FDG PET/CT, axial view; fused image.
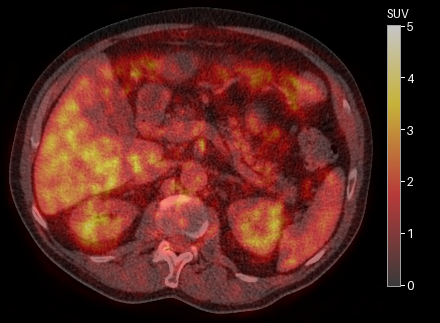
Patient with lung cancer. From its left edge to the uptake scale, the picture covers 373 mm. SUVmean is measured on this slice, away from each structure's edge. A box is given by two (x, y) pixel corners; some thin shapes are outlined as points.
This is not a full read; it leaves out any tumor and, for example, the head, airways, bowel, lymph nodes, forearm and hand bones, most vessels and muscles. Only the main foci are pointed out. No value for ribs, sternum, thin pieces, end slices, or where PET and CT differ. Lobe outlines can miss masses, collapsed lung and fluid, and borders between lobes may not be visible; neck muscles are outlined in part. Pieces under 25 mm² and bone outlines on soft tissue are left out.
Abdomen.
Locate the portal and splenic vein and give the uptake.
At (159, 121)-(224, 149) and outline (233, 156) (237, 156) (245, 167) (257, 174) (263, 181) (263, 186) (258, 186) (247, 180) (233, 166) (231, 160); SUVmean about 1.6.
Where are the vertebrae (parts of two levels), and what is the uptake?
At (162, 194)-(187, 206) and (185, 221)-(207, 237) and (153, 241)-(167, 261) and (162, 250)-(192, 286); SUVmean about 1.2.
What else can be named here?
Left psoas: (208, 219)-(217, 246)
Inferior vena cava: (134, 162)-(166, 183); SUVmean about 1.9
Gallbladder: (97, 79)-(132, 129); SUVmean about 1.5
Right psoas: (138, 207)-(153, 240); SUVmean about 1.0
Left deep back muscles: (182, 261)-(260, 300); SUVmean about 0.8
Right deep back muscles: (96, 256)-(164, 289); SUVmean about 0.8
Left ribs: (347, 173)-(355, 200) and (305, 251)-(323, 264) and (236, 273)-(255, 281)
Right kidney: (70, 199)-(137, 240); SUVmean about 2.3
Aorta: (181, 164)-(206, 190); SUVmean about 1.8
Left adrenal gland: (219, 173)-(241, 183)
Right ribs: (33, 207)-(46, 227) and (91, 256)-(113, 261)
Left kidney: (227, 198)-(280, 254); SUVmean about 2.3
Spleen: (276, 167)-(344, 270); SUVmean about 1.7
Pancreas: (219, 122)-(253, 163) and (162, 107)-(195, 129) and (273, 174)-(295, 200); SUVmean about 1.5
Liver: (34, 53)-(163, 213); SUVmean about 2.3
Stomach: (154, 50)-(203, 84) and (244, 101)-(269, 130) and (142, 84)-(170, 107) and (216, 53)-(237, 70) and (239, 61)-(253, 78); SUVmean about 0.9